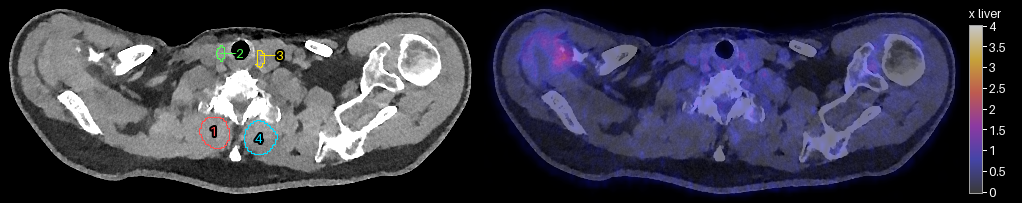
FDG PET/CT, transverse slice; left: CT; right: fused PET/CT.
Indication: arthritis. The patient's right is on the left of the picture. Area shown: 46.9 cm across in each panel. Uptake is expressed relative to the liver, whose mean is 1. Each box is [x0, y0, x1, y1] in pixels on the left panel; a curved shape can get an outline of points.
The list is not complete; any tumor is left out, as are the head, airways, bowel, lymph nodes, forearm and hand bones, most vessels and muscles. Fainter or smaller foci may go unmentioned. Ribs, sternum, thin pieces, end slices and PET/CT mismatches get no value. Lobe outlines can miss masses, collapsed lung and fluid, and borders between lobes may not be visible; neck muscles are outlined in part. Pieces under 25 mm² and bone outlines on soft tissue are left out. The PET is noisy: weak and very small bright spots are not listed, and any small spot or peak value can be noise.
Level of the lower cervical spine.
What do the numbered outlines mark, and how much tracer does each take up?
1: right deep back muscles (part), mean uptake 0.3 times the liver's
2: right thyroid lobe
3: left thyroid lobe
4: left deep back muscles (part), mean uptake 0.4 times the liver's
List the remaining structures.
Left clavicle: [305, 39, 331, 55]
Right clavicle: [91, 44, 155, 73]; mean uptake 0.2 times the liver's
Left humerus: [397, 31, 442, 86]; mean uptake 0.1 times the liver's
Left scapula: outline 381,42 390,45 383,56 382,66 402,77 405,89 397,92 375,90 367,101 353,108 351,122 354,125 361,120 364,122 380,107 388,105 396,107 396,112 367,134 360,145 359,155 348,159 329,155 324,161 318,161 322,136 336,137 348,133 348,128 341,122 340,110 363,93 361,80 366,65 371,51; mean uptake 0.5 times the liver's
Right scapula: outline 67,91 81,97 107,141 91,135 60,99 and [65, 41, 79, 56]; mean uptake 0.4 times the liver's
Vertebrae (parts of two levels): [205, 71, 268, 98] and [197, 99, 231, 115] and [252, 102, 281, 122] and [216, 105, 234, 118] and [245, 108, 258, 118] and [229, 117, 247, 161]; mean uptake 0.7 times the liver's